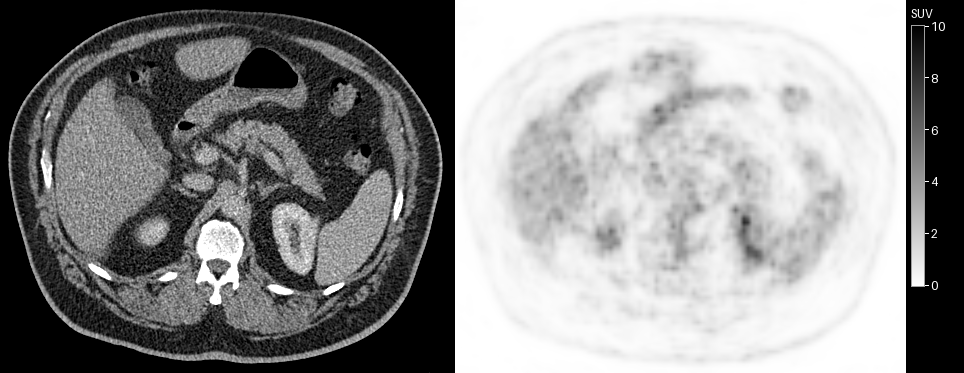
18F-FDG PET/CT, axial slice; CT on the left, PET in inverted gray scale on the right.
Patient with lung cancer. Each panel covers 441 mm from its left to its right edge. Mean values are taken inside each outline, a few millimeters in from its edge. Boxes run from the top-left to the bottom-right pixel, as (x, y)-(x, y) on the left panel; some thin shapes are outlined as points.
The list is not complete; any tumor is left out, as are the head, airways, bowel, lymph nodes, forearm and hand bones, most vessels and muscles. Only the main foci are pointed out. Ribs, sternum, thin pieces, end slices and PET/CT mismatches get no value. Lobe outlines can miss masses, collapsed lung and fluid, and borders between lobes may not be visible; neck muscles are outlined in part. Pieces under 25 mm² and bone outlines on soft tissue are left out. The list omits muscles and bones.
The slice passes through the abdomen.
| Structure | Location | Uptake |
|---|---|---|
| left adrenal gland | (258, 182)-(285, 198) | - |
| right adrenal gland | (174, 185)-(197, 198) | - |
| gallbladder | (115, 96)-(160, 152) | SUVmean 1.3 |
| left kidney | (272, 204)-(316, 274) | SUVmean 4.0 |
| right kidney | (140, 221)-(166, 244) | SUVmean 4.3 |
| liver | (55, 79)-(170, 258) and (174, 38)-(250, 80) | SUVmean 2.4 |
| pancreas | outline (240, 119) (279, 125) (296, 142) (306, 163) (314, 171) (323, 198) (307, 194) (292, 183) (292, 173) (284, 167) (283, 155) (273, 147) (269, 146) (263, 154) (249, 152) (243, 144) (237, 149) (226, 146) (220, 136) | SUVmean 1.7 |
| spleen | (314, 170)-(391, 284) | SUVmean 2.4 |
| stomach | (187, 47)-(306, 126) | SUVmean 1.7; in or next to it: peak SUV 6.1 in this picture |
| aorta | (220, 195)-(245, 217) | SUVmean 2.9 away from the focus |
| inferior vena cava | (183, 173)-(213, 190) | SUVmean 2.7 |
| portal and splenic vein | (194, 147)-(217, 164) and (264, 151)-(285, 177) | SUVmean 1.5 |
Increased uptake in or close to the left kidney lies at (278, 207)-(283, 213) and (282, 212)-(308, 263); brightest of these: peak SUV 8.4 in this picture. On PET there is increased uptake at (142, 228)-(163, 248), in or next to the right kidney (peak SUV 5.5 in this picture).
Focal uptake in the aorta, at (240, 204)-(245, 210): peak SUV 4.9 in this picture.